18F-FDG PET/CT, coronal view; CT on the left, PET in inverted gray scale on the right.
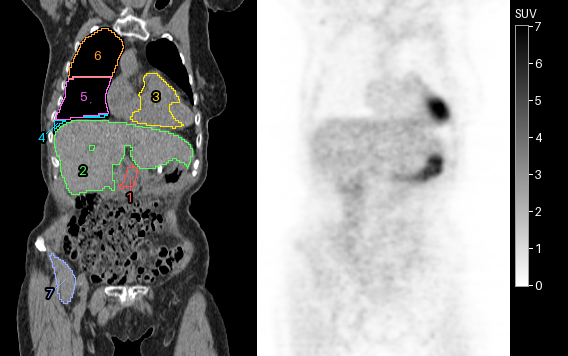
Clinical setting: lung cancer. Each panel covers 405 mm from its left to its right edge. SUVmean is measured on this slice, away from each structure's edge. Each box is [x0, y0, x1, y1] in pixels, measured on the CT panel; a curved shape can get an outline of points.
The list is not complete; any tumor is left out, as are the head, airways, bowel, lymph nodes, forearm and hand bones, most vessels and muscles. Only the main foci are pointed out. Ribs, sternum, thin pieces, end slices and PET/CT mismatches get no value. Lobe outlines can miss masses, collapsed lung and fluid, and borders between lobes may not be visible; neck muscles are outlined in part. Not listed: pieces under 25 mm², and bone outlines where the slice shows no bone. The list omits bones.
The plane lies in the front part of the trunk.
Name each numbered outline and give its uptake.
1: pancreas
2: liver, SUVmean about 1.8
3: right ventricle, SUVmean about 1.6
4: right lower lobe
5: right middle lobe, SUVmean about 0.3
6: right upper lobe, SUVmean about 0.4
7: right iliopsoas, SUVmean about 1.1
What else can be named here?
Gallbladder: [102, 187, 112, 194]
Left upper lobe: [146, 39, 192, 98]; SUVmean about 0.4
Stomach: [141, 159, 187, 194]; SUVmean about 3.1
Myocardium: [170, 103, 192, 123]; peak over SUV 7, where the scale ends
Right atrium: [107, 75, 139, 117]; SUVmean about 1.1
Aorta: [120, 51, 136, 74]; SUVmean about 1.0
Right external iliac or femoral artery: [76, 274, 84, 288]
Right femoral vein: [80, 279, 87, 301]; SUVmean about 1.0